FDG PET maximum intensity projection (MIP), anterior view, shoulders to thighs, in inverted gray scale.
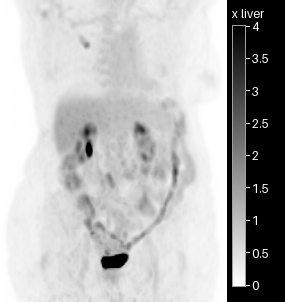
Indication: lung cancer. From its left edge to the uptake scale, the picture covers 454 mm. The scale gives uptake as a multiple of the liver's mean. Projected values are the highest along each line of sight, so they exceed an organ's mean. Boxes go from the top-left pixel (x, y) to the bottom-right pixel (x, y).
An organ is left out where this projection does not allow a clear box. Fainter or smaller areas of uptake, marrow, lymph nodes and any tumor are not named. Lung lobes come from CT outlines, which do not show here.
From top to bottom:
Liver: (51, 94) to (152, 165); projected value about 1.1 x the liver's mean
Left kidney: (128, 120) to (160, 170); peak uptake 3.2 times the liver's mean
Right kidney: (66, 119) to (99, 172); peak over 4 x liver, where the scale ends
Urinary bladder: (97, 249) to (129, 270); peak over 4 x liver, where the scale ends
Focal uptake in the right lung field, in or next to the right upper lobe, at (83, 41) to (89, 47): peak uptake 1.8 times the liver's mean.
Further increased uptake at (172, 164) to (177, 182) (peak uptake 3.0 times the liver's mean) lies outside the named organs, though on this projection it may overlap them.